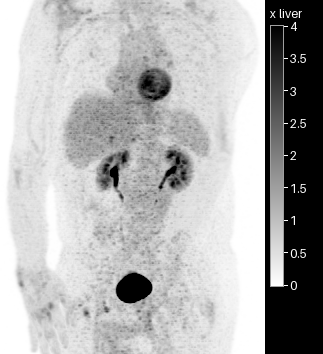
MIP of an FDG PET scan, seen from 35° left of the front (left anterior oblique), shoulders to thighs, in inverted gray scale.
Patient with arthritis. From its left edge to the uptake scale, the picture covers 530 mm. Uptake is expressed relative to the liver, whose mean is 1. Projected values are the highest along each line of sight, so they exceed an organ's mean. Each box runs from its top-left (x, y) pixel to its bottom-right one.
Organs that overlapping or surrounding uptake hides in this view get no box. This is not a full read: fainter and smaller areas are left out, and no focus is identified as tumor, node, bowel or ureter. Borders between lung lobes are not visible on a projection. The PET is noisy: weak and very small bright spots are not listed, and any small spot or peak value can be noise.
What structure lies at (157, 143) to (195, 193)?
Left kidney, peak above 4 times the liver's mean, the top of the scale.
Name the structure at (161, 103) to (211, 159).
Spleen, projected value about 1.2 x the liver's mean.
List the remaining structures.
Liver: (62, 94) to (147, 170); projected value about 1.5 x the liver's mean
Urinary bladder: (112, 270) to (154, 306); peak above 4 times the liver's mean, the top of the scale
Heart: (102, 59) to (171, 106); peak above 4 times the liver's mean, the top of the scale
Right kidney: (92, 141) to (134, 192); peak above 4 times the liver's mean, the top of the scale
There is a focus of increased uptake in the chest, near the midline (peak uptake 2.2 times the liver's mean), at (142, 55) to (150, 62). There is a focus of increased uptake at the level of the lower neck or upper chest, 14 cm right of the midline (peak uptake 1.8 times the liver's mean), at (56, 0) to (77, 15).